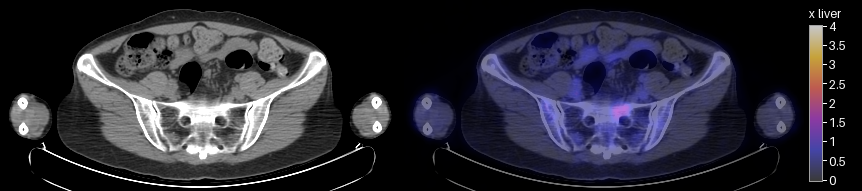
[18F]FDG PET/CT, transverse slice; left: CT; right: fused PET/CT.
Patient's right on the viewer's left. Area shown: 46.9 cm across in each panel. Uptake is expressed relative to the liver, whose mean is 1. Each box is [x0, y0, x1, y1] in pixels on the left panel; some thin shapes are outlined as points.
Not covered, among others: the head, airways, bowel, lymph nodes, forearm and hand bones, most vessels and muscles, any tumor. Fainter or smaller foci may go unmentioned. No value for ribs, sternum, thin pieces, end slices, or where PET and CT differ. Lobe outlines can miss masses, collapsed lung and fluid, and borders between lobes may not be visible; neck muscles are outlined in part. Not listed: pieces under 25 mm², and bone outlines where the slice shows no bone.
Pelvis.
Right iliac artery: [168, 79, 175, 85]. Left iliac vein: [232, 88, 244, 99]. The right iliac vein is at [165, 86, 174, 96]. Left deep back muscles at [213, 155, 226, 161]. Right deep back muscles at [173, 150, 197, 162]. Left gluteus maximus outline 295,115 301,115 303,120 301,129 294,138 259,156 246,160 239,158 270,130: mean uptake 0.2 times the liver's. The right gluteus maximus is at outline 104,112 115,116 137,132 164,154 165,159 145,156 116,142 101,126 99,115, mean uptake 0.2 times the liver's. The left gluteus medius is at outline 320,73 324,75 324,83 314,101 283,115 266,129 265,125 275,101 305,85, mean uptake 0.2 times the liver's. Right gluteus medius, outline 83,75 120,95 133,110 138,125 133,126 115,112 93,103 81,85 80,77, mean uptake 0.3 times the liver's. Left iliopsoas, [238, 69, 301, 97], mean uptake 0.3 times the liver's. Right iliopsoas [106, 72, 168, 98]: mean uptake 0.3 times the liver's. Left ilium outline 312,52 320,53 325,63 310,78 280,92 271,100 266,119 255,141 241,149 249,127 250,103 294,81 304,70: mean uptake 0.6 times the liver's. Right ilium, outline 86,54 92,56 96,66 111,82 152,102 156,133 162,145 160,149 145,135 134,103 124,92 79,69 78,61, mean uptake 0.7 times the liver's. Sacrum [153, 102, 250, 158]: mean uptake 0.5 times the liver's.